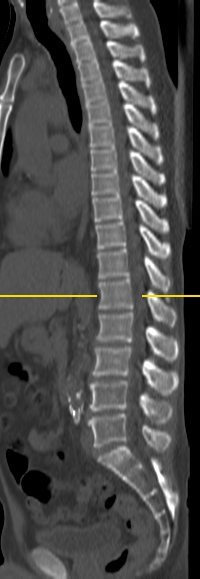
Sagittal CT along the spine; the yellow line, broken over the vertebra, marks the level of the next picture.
Level: L1.
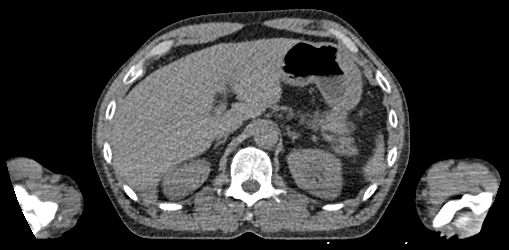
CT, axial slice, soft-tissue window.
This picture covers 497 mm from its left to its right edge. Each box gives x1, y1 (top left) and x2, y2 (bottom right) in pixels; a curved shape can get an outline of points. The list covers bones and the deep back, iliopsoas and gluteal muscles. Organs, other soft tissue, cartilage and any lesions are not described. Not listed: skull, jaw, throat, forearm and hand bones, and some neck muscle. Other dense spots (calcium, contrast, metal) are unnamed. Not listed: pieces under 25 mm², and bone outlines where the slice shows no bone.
L1 vertebra at x1=226 y1=147 x2=282 y2=205. The left 8th rib is at x1=377 y1=72 x2=390 y2=91. Left 9th rib at x1=389 y1=110 x2=396 y2=126. Left 10th rib at x1=388 y1=147 x2=396 y2=165. The left 11th rib is at x1=365 y1=184 x2=376 y2=199. Left 12th rib at x1=323 y1=204 x2=342 y2=209. The right 8th rib is at x1=124 y1=67 x2=140 y2=82. Right 9th rib at x1=106 y1=101 x2=114 y2=117. The right 10th rib is at x1=104 y1=143 x2=110 y2=160. Right 11th rib: x1=124 y1=186 x2=136 y2=199. Right 12th rib at x1=160 y1=204 x2=180 y2=209. Left humerus at x1=434 y1=192 x2=491 y2=226. The right humerus is at x1=15 y1=186 x2=56 y2=224. The left deep back muscles are at x1=255 y1=198 x2=328 y2=229. Right deep back muscles at x1=166 y1=200 x2=243 y2=228.